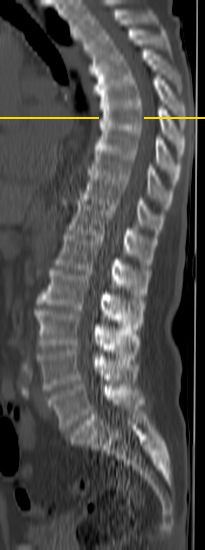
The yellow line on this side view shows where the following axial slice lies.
The slice is at T8.
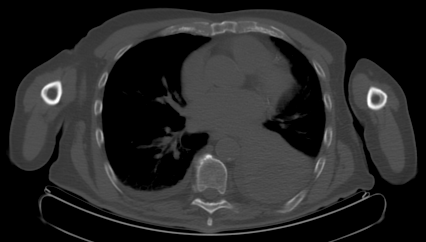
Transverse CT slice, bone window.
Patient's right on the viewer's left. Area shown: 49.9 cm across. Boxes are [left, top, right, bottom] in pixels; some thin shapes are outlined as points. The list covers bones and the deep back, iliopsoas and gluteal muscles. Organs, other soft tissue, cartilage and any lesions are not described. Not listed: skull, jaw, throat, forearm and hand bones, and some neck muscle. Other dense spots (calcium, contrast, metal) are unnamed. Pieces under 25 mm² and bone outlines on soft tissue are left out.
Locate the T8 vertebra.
At [197, 155, 226, 193] and [192, 199, 238, 213].
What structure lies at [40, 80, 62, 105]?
Right humerus.
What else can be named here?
Left 5th rib: [324, 94, 331, 110]
Left 8th rib: outline 302,191 305,192 304,196 292,209 284,212 278,211
Right 5th rib: [98, 72, 106, 87]
Right deep back muscles: [167, 205, 204, 225]
Sternum: [210, 21, 237, 34]
Left 6th rib: [324, 127, 331, 146]
Left 4th rib: [313, 61, 325, 78]
Part of T7: [207, 218, 211, 224]
Right 4th rib: [114, 45, 130, 59]
Right 8th rib: [105, 163, 121, 192]
Left 3rd rib: [281, 34, 289, 40]
Right 6th rib: [94, 100, 101, 115]
Left deep back muscles: [215, 210, 252, 223]
Left 7th rib: [314, 158, 325, 178]
Left humerus: [367, 86, 386, 110]
Right 7th rib: [96, 129, 102, 146]